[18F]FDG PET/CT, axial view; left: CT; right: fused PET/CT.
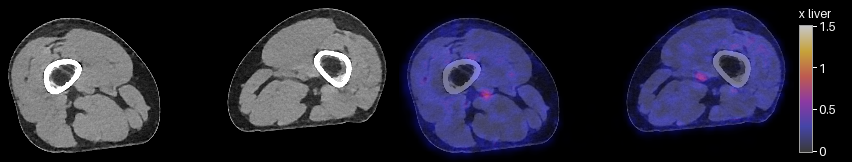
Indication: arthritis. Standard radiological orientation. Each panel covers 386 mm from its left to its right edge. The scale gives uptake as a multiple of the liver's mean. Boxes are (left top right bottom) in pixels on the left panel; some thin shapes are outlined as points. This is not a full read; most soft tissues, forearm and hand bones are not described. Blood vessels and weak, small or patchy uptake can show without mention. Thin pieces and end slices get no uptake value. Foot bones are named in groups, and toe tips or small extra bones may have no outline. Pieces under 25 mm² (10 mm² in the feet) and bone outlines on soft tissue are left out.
Thigh level.
The left femur is at (314 49 351 87), mean uptake 0.1 times the liver's. Right femur, (44 58 81 93), mean uptake 0.1 times the liver's.